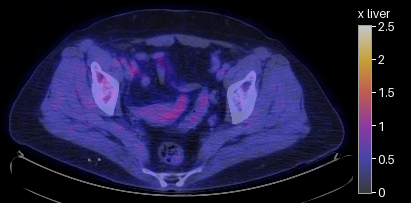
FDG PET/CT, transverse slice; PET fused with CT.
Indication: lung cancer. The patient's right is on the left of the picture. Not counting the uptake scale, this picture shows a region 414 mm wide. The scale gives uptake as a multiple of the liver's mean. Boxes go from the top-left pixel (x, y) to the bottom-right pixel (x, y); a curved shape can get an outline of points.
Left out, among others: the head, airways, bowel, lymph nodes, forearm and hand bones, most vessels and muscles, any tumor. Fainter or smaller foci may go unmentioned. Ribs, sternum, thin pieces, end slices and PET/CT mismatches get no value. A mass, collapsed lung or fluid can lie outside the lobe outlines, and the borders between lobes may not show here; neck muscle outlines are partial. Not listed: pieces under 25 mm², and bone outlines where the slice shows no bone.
Pelvic level.
[{"structure": "left external iliac artery", "location": "(222, 63) to (229, 69)"}, {"structure": "right external iliac artery", "location": "(121, 58) to (126, 66)"}, {"structure": "left external iliac vein", "location": "(216, 69) to (224, 80)"}, {"structure": "right external iliac vein", "location": "(125, 66) to (131, 79)"}, {"structure": "left gluteus maximus", "location": "outline (300, 120) (304, 123) (304, 132) (291, 144) (245, 159) (216, 173) (208, 170) (212, 160) (227, 148) (248, 137)", "uptake": "about 0.5 x liver"}, {"structure": "right gluteus maximus", "location": "outline (48, 103) (66, 119) (121, 145) (137, 162) (141, 174) (133, 174) (115, 161) (52, 133) (42, 119) (44, 106)", "uptake": "about 0.5 x liver"}, {"structure": "left gluteus medius", "location": "(249, 68) to (302, 132)", "uptake": "about 0.5 x liver"}, {"structure": "right gluteus medius", "location": "(49, 62) to (79, 116)", "uptake": "about 0.5 x liver"}, {"structure": "left gluteus minimus", "location": "(253, 70) to (271, 118)", "uptake": "about 0.5 x liver"}, {"structure": "right gluteus minimus", "location": "(73, 62) to (96, 108)", "uptake": "about 0.6 x liver"}, {"structure": "left iliopsoas muscle", "location": "(224, 53) to (261, 85)", "uptake": "about 0.5 x liver"}, {"structure": "right iliopsoas muscle", "location": "(88, 46) to (122, 79)", "uptake": "about 0.6 x liver"}, {"structure": "left iliac bone", "location": "(228, 71) to (256, 123)", "uptake": "about 0.5 x liver"}, {"structure": "right iliac bone", "location": "(91, 62) to (117, 114)", "uptake": "about 0.7 x liver"}, {"structure": "sacrum", "location": "outline (197, 168) (200, 170) (188, 175) (180, 185) (177, 185) (173, 180) (168, 180) (165, 185) (162, 185) (157, 177) (143, 171) (146, 169) (156, 174) (179, 174)"}]